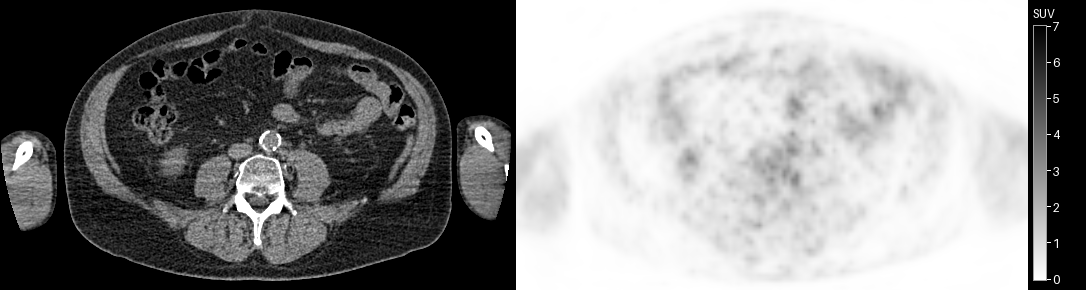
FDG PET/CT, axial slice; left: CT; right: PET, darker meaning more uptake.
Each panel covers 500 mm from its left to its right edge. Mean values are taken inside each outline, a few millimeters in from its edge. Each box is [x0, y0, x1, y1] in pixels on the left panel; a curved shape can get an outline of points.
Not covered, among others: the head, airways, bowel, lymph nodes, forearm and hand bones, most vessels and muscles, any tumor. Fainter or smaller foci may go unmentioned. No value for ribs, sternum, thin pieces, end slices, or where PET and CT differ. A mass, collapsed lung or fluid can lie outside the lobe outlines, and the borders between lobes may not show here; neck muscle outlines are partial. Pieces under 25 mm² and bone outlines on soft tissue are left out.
Abdomen.
Structures:
Right kidney: [163, 149, 185, 172]
Aorta: [260, 130, 280, 151]; SUVmean 1.8
Inferior vena cava: [229, 143, 251, 158]; SUVmean 1.6
Left deep back muscles: [264, 212, 327, 260]; SUVmean 0.9
Right deep back muscles: [188, 215, 251, 259]; SUVmean 0.9
Left psoas: [288, 150, 327, 198]; SUVmean 1.0
Right psoas: [195, 156, 230, 198]; SUVmean 0.9
Vertebra: [235, 155, 291, 244]; SUVmean 2.0